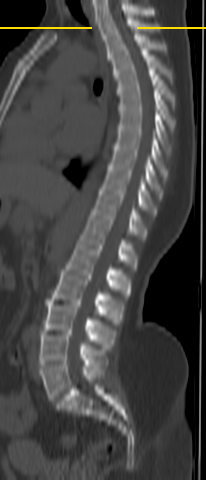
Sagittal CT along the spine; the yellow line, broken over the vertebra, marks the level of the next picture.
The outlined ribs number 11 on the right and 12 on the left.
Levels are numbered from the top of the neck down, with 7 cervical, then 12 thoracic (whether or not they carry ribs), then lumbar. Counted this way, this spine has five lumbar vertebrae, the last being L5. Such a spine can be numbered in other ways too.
The line runs through the body of T2.
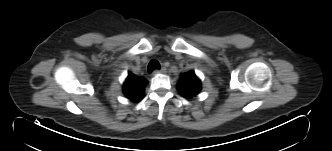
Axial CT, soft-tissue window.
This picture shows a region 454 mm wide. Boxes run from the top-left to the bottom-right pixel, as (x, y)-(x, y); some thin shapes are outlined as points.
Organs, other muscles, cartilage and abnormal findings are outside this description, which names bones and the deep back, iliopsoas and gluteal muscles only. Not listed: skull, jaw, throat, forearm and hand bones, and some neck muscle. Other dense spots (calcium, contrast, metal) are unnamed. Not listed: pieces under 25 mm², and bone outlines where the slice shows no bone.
T2: (151, 74)-(169, 89) and outline (168, 93) (172, 95) (165, 101) (162, 108) (161, 117) (158, 118) (159, 104) (155, 99) (152, 99) (150, 95) (164, 97). Part of T3: (174, 100)-(181, 106) and (143, 102)-(149, 109). Left rib 1: (195, 70)-(203, 80). Left rib 2 at (198, 92)-(208, 100). Left rib 3: (179, 99)-(188, 104). Right rib 1 at (120, 71)-(126, 83). Right rib 2: (118, 97)-(127, 103). Right rib 3: (135, 95)-(147, 109). Left clavicle: (173, 39)-(203, 57). Right clavicle at (128, 39)-(150, 55). Left humerus: (245, 62)-(272, 92). Right humerus at (54, 65)-(77, 90). The left scapula is at (230, 69)-(251, 92) and (244, 101)-(263, 111). Right scapula: (67, 81)-(93, 94) and (66, 102)-(80, 113). Left paraspinal muscles at (165, 102)-(180, 117). Right paraspinal muscles: (141, 102)-(157, 117).